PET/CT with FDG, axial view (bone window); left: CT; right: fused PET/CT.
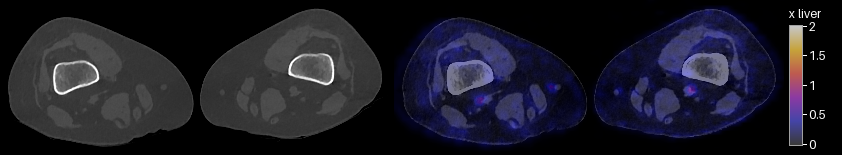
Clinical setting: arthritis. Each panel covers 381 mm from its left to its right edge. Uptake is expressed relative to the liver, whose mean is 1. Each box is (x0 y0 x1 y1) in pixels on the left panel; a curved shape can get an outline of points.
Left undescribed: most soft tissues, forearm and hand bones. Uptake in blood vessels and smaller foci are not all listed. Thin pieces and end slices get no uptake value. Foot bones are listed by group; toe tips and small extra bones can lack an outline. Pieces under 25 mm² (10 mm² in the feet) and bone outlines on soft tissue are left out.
Thigh level.
Left femur (288 52 335 84): mean uptake 0.1 times the liver's. The right femur is at (52 59 100 94), mean uptake 0.1 times the liver's.